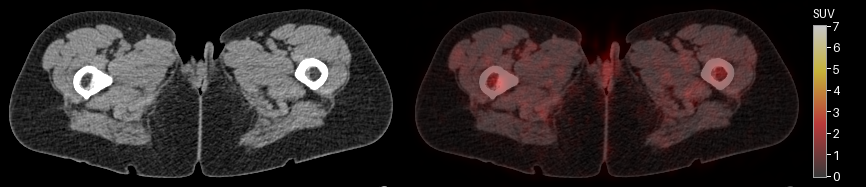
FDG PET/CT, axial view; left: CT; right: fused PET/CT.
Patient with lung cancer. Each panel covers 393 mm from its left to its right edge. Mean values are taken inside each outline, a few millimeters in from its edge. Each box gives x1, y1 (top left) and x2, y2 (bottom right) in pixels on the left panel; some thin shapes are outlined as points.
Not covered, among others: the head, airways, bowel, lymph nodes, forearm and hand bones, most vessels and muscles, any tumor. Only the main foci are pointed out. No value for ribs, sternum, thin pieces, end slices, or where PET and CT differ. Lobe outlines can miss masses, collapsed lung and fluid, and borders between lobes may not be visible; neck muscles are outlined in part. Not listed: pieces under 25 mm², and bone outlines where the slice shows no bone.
Level of the upper thighs, below the pelvic bones.
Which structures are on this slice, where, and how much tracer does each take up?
Left gluteus maximus x1=246 y1=102 x2=322 y2=146: SUVmean 0.4. Right gluteus maximus x1=71 y1=111 x2=147 y2=144: SUVmean 0.5. Left femur x1=295 y1=58 x2=327 y2=89: SUVmean 1.2. Right femur, x1=73 y1=66 x2=112 y2=97, SUVmean 1.3.